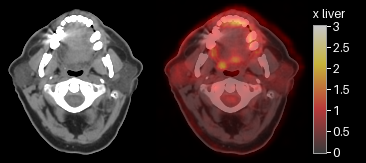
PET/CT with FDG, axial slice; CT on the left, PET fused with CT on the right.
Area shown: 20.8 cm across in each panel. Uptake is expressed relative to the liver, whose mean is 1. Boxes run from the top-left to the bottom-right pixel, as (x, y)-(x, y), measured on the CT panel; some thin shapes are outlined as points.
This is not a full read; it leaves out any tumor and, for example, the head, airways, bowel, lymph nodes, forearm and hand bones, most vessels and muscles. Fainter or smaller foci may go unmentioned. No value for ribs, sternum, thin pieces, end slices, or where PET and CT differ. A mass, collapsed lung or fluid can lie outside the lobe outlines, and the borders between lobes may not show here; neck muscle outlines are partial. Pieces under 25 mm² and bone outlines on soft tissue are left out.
Level of the upper cervical spine.
Anatomy and uptake:
Cervical vertebrae (parts of two levels): (44, 79)-(104, 111) and (69, 83)-(77, 92)
Focal uptake at the level of the upper neck, over 4 cm in front of the spine, near the midline, at (72, 19)-(89, 25): peak uptake 1.8 times the liver's mean. A focus of increased uptake lies at the level of the upper neck, right of the midline, in front of the spine, at (62, 62)-(69, 68); peak uptake 1.8 times the liver's mean. There is a focus of increased uptake at the level of the upper neck, near the midline, in front of the spine (peak uptake 1.5 times the liver's mean), at (77, 58)-(81, 61).